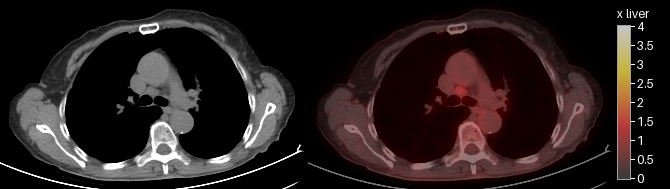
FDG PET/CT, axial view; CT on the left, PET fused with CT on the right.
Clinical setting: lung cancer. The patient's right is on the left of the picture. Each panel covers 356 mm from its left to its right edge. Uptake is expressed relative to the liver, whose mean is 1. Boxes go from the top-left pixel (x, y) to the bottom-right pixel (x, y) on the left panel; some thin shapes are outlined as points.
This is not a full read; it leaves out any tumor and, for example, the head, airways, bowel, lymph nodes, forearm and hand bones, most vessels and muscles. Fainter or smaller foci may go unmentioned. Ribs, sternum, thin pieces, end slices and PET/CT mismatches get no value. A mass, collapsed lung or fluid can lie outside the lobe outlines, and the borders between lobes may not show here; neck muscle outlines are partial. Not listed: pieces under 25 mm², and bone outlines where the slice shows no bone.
Thoracic level.
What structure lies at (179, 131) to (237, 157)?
Left lower lobe, mean uptake 0.2 times the liver's.
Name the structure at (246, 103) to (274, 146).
Left scapula.
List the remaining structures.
Left upper lobe: (155, 28) to (249, 140); mean uptake 0.2 times the liver's
Aorta: (138, 53) to (169, 85) and (169, 110) to (194, 132); mean uptake 0.7 times the liver's
Left ribs: (233, 60) to (246, 79) and (248, 95) to (254, 110) and (243, 125) to (251, 141) and (209, 155) to (229, 162)
Vertebrae (parts of two levels): (137, 122) to (188, 165) and (163, 164) to (167, 173); mean uptake 0.8 times the liver's
Right ribs: (60, 99) to (65, 116) and (61, 125) to (68, 138) and (76, 148) to (86, 159) and (104, 162) to (124, 168)
Right scapula: (37, 124) to (84, 166)
Right deep back muscles: (133, 161) to (161, 174)
Sternum: (139, 23) to (158, 34)
Pulmonary artery: (172, 82) to (188, 106)
Right lower lobe: outline (152, 106) (156, 106) (160, 113) (147, 127) (146, 141) (140, 152) (121, 161) (110, 162) (133, 144) (139, 127)
Left deep back muscles: (169, 161) to (191, 172)
Right upper lobe: (65, 33) to (158, 162); mean uptake 0.2 times the liver's